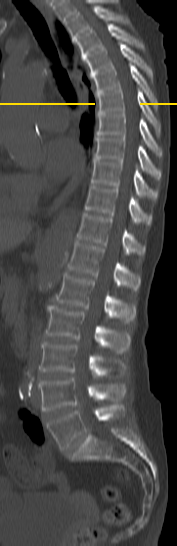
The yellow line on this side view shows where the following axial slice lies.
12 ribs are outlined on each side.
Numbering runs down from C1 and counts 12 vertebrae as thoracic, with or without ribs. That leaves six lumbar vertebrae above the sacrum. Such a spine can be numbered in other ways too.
Level: T7.
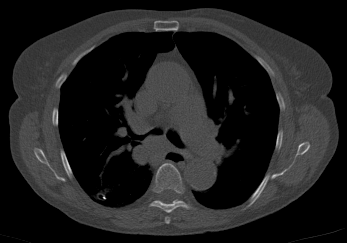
Transverse CT slice, bone window.
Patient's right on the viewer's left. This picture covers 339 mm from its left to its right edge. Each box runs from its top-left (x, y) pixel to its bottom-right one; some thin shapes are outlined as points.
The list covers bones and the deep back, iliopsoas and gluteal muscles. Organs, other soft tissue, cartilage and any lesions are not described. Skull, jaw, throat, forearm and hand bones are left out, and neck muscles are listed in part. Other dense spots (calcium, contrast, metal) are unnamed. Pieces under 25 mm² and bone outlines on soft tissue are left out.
Anatomy:
- Part of T6: (165, 216) to (169, 222)
- T7: (153, 163) to (183, 193) and (148, 200) to (194, 212)
- Left rib 4: (256, 57) to (274, 76)
- Left rib 5: (276, 94) to (284, 110)
- Left rib 6: (276, 131) to (281, 152)
- Left rib 7: (244, 176) to (268, 209)
- Right rib 4: (71, 46) to (94, 64)
- Right rib 5: (56, 74) to (66, 87)
- Right rib 6: (53, 108) to (57, 125)
- Right rib 7: (61, 151) to (72, 178)
- Sternum: (154, 20) to (178, 30)
- Left scapula: (272, 142) to (309, 177)
- Right scapula: (34, 148) to (64, 180)
- Left paraspinal muscles: (173, 210) to (204, 224)
- Right paraspinal muscles: (135, 208) to (163, 222)